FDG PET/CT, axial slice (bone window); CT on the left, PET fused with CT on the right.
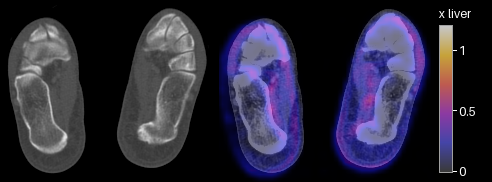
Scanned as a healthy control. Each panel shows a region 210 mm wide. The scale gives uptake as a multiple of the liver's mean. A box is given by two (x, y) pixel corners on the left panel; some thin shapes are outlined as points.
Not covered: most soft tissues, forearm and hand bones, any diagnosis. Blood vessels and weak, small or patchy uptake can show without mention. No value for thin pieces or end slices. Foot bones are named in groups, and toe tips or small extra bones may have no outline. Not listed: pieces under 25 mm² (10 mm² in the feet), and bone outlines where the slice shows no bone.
The slice passes through the ankles or feet.
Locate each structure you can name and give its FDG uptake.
Left tarsal bones (137, 12)-(196, 144): mean uptake 0.1 times the liver's. Right tarsal bones, (14, 23)-(70, 153), mean uptake 0.1 times the liver's.